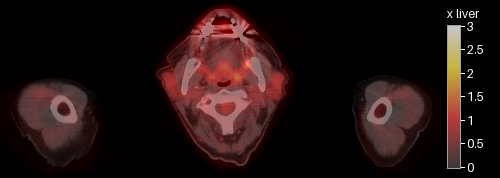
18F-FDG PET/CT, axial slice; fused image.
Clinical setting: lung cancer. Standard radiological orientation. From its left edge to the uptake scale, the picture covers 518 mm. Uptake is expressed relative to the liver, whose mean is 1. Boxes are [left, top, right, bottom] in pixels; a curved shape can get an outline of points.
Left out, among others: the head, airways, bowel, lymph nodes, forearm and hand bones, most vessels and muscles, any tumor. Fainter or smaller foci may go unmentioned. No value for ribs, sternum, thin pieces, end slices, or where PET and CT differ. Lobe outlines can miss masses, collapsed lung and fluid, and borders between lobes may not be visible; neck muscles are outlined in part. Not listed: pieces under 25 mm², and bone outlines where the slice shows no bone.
Level of the upper cervical spine.
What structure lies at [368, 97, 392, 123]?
Left humerus, mean uptake 0.4 times the liver's.
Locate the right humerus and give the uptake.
At [50, 95, 76, 121]; mean uptake 0.3 times the liver's.
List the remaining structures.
Cervical vertebra: [197, 90, 252, 134]; mean uptake 0.5 times the liver's
There is a focus of increased uptake at the level of the upper neck, left of the midline, in front of the spine (peak uptake 1.5 times the liver's mean), at [235, 75, 240, 79].